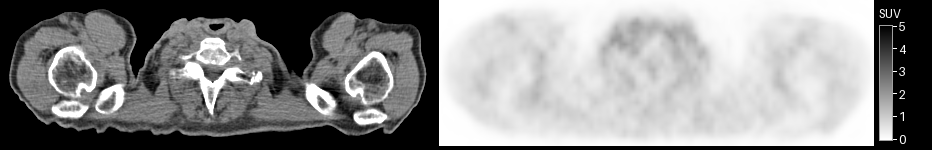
PET/CT with FDG, transverse slice; left: CT; right: PET, darker meaning more uptake.
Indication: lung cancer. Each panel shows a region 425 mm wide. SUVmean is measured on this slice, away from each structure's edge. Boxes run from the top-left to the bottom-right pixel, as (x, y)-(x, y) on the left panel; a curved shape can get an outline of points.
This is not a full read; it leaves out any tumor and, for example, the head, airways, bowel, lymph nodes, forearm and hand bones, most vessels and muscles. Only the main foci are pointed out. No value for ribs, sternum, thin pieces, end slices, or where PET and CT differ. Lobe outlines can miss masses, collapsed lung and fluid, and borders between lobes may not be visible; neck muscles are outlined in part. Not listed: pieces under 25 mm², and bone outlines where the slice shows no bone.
The slice passes through the lower neck.
Left deep back muscles (part), (217, 86)-(247, 114), SUVmean 0.9. The right deep back muscles (part) are at (173, 82)-(201, 111), SUVmean 0.9. The left clavicle is at (305, 82)-(334, 113), SUVmean 0.7. Right clavicle, (96, 85)-(125, 112), SUVmean 0.9. The left humerus is at (345, 52)-(393, 107), SUVmean 0.5. Right humerus (48, 45)-(96, 99): SUVmean 0.6. Left scapula, (355, 107)-(385, 125), SUVmean 0.4. Right scapula (53, 99)-(86, 118): SUVmean 0.6. The cervical vertebrae (parts of three levels) are at (203, 38)-(222, 42) and (197, 43)-(241, 64) and (182, 55)-(190, 59) and (186, 63)-(196, 67) and outline (185, 65) (190, 68) (198, 65) (202, 76) (211, 83) (227, 69) (234, 68) (253, 72) (255, 81) (250, 84) (225, 76) (210, 113) (200, 87) (200, 77) (174, 77) (171, 73), SUVmean 0.8. The left rib is at (256, 73)-(260, 79).